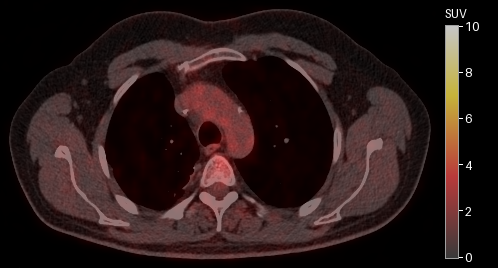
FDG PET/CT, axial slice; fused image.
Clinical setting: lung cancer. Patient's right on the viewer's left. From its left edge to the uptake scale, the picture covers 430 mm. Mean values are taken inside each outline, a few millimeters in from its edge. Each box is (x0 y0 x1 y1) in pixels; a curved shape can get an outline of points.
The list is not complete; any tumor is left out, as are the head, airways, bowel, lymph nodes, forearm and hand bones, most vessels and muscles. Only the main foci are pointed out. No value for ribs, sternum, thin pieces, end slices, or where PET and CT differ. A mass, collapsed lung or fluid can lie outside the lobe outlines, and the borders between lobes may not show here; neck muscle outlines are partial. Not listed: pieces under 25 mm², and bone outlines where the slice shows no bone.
Thoracic level.
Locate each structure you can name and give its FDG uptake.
[{"structure": "left lower lobe", "location": "(236 160 322 206)", "uptake": "SUVmean about 0.4"}, {"structure": "right lower lobe", "location": "(114 160 175 208)", "uptake": "SUVmean about 0.5"}, {"structure": "left upper lobe", "location": "(225 58 332 179)", "uptake": "SUVmean about 0.4"}, {"structure": "right upper lobe", "location": "(106 75 198 172)", "uptake": "SUVmean about 0.4"}, {"structure": "aorta", "location": "(193 84 253 157)", "uptake": "SUVmean about 1.9"}, {"structure": "left deep back muscles", "location": "(225 204 258 233)", "uptake": "SUVmean about 1.1"}, {"structure": "right deep back muscles", "location": "(180 206 213 231)", "uptake": "SUVmean about 0.9"}, {"structure": "left scapula", "location": "outline 375,139 380,139 382,145 371,153 368,172 360,189 341,207 338,219 316,223 319,218 335,210 358,188 366,169 367,144"}, {"structure": "right scapula", "location": "outline 59,146 68,149 75,183 87,199 106,217 121,220 127,225 99,221 96,209 76,190 68,162 55,155"}, {"structure": "sternum", "location": "(188 47 244 68)"}, {"structure": "vertebrae (parts of two levels)", "location": "(202 155 235 186) and (200 192 213 197) and (226 192 235 196) and outline 236,194 236,199 222,212 219,230 217,230 219,223 216,212 212,206 200,199 200,195 219,201", "uptake": "SUVmean about 2.3"}, {"structure": "right ribs", "location": "(114 77 136 103) and (99 147 108 177) and (117 195 138 213) and (166 196 192 218)"}, {"structure": "left ribs", "location": "(286 60 316 89) and (333 129 339 162) and (299 200 319 214) and (259 206 264 214)"}]